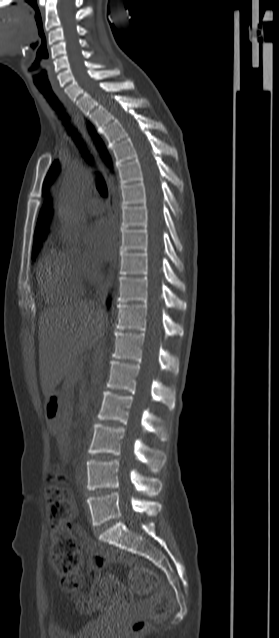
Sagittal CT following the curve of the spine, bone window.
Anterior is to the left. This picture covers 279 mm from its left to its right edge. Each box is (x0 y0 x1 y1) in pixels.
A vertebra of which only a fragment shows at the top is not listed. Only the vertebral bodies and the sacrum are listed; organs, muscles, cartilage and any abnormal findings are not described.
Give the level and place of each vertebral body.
C2 at (45 0 59 29) (only partly shown). The C3 vertebra is at (48 29 62 42). C4 at (51 45 65 55). The C5 vertebra is at (55 58 67 67). C6 at (58 71 73 82). The C7 vertebra is at (66 83 80 97). The T1 vertebra is at (77 95 95 111). T2: (91 108 109 124). T3: (102 122 125 142). The T4 vertebra is at (113 140 135 159). T5 at (119 162 141 182). T6 at (122 184 144 203). T7: (122 206 146 225). T8 at (122 230 146 248). T9: (120 253 146 273). The T10 vertebra is at (120 277 146 302). T11: (118 305 146 329). The T12 vertebra is at (115 333 142 358). The L1 vertebra is at (108 362 138 389). L2 at (99 394 131 421). L3 at (90 426 122 453). L4 at (87 460 118 488). L5 at (89 493 119 522). Sacrum and coccyx at (98 521 185 623).